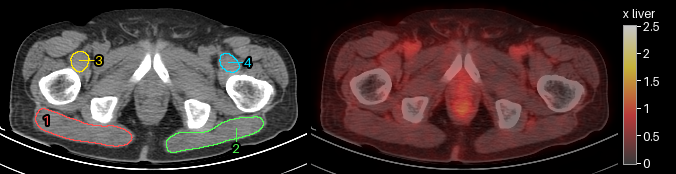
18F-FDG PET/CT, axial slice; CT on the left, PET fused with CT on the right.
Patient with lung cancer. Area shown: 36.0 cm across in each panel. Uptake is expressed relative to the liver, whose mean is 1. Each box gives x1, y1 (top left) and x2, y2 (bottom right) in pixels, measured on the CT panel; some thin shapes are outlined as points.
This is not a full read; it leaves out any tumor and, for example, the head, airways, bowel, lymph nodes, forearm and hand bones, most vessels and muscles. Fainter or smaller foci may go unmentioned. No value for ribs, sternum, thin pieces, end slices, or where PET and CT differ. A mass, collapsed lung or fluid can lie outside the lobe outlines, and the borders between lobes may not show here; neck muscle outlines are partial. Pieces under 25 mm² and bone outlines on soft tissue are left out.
The slice passes through the pelvis.
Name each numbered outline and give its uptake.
1: right gluteus maximus, mean uptake 0.3 times the liver's
2: left gluteus maximus, mean uptake 0.3 times the liver's
3: right iliopsoas, mean uptake 0.5 times the liver's
4: left iliopsoas, mean uptake 0.3 times the liver's
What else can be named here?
Left ischium: x1=184 y1=99 x2=209 y2=128; mean uptake 0.2 times the liver's
Left pubic bone: x1=153 y1=53 x2=169 y2=85
Right ischium: x1=91 y1=96 x2=116 y2=122; mean uptake 0.3 times the liver's
Right pubic bone: x1=131 y1=54 x2=149 y2=82
Left femur: x1=226 y1=74 x2=271 y2=111; mean uptake 0.2 times the liver's
Right femur: x1=38 y1=68 x2=80 y2=104; mean uptake 0.2 times the liver's